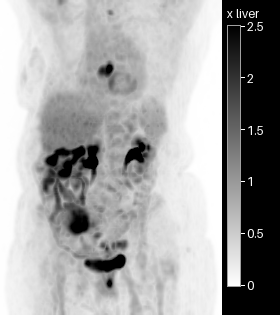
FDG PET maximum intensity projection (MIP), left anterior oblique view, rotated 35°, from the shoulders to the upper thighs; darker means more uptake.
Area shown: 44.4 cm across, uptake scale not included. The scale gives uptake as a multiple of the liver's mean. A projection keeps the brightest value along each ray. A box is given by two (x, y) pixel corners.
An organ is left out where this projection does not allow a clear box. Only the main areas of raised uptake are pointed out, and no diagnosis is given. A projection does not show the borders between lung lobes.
Organs that stand out:
- Liver: (36, 89)-(111, 173); projected value about 1.1 x the liver's mean
- Spleen: (131, 99)-(166, 150); projected value about 0.8 x the liver's mean
- Left kidney: (121, 132)-(155, 180); peak over 2.5 x liver, where the scale ends
- Right kidney: (64, 139)-(104, 185); peak over 2.5 x liver, where the scale ends
- Urinary bladder: (82, 252)-(127, 275); peak over 2.5 x liver, where the scale ends
Increased uptake over the liver covers (46, 145)-(85, 168) (peak over 2.5 x liver, where the scale ends). A focus of increased uptake lies in the chest, right of the midline, at (97, 62)-(114, 78); peak over 2.5 x liver, where the scale ends. There is a focus of increased uptake over the right hip bone (peak over 2.5 x liver, where the scale ends), at (67, 209)-(89, 235).
Further areas of uptake project over the abdomen or pelvis at (43, 177)-(54, 190), (106, 279)-(113, 288) and (48, 170)-(55, 177); highest among them: peak over 2.5 x liver, where the scale ends.